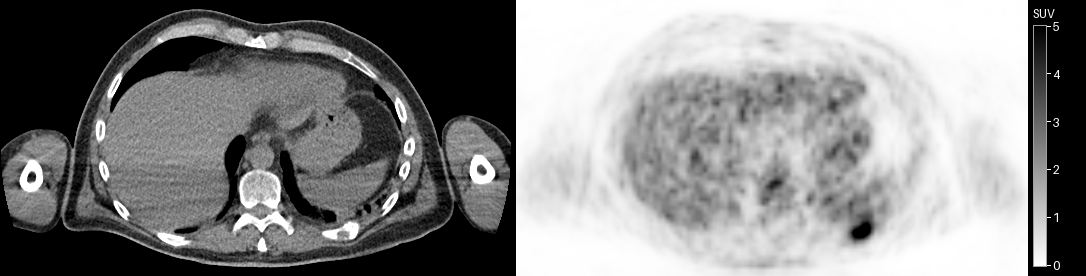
18F-FDG PET/CT, transverse slice; left: CT; right: PET, darker meaning more uptake.
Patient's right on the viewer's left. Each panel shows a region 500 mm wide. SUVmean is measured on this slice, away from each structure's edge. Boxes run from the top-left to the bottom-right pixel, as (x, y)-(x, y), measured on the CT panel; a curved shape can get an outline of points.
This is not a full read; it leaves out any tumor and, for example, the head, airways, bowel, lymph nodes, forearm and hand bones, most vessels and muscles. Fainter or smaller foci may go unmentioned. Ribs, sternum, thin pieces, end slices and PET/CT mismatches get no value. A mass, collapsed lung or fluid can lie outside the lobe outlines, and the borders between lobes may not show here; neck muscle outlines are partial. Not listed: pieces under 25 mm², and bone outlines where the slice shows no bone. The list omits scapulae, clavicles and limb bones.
Lower chest and upper abdomen.
Outlined structures:
- Liver: (104, 73)-(251, 227); SUVmean 2.1
- Left lower lobe: outline (283, 151) (290, 158) (294, 183) (301, 197) (321, 216) (313, 218) (301, 213) (292, 202) (283, 181) (280, 161) and (321, 210)-(335, 221) and (365, 205)-(370, 212)
- Right lower lobe: outline (238, 136) (242, 136) (243, 150) (234, 171) (236, 189) (230, 206) (218, 217) (228, 203) (231, 181) (224, 158) (229, 145) and (181, 228)-(191, 232)
- Right middle lobe: outline (181, 37) (203, 37) (220, 42) (220, 47) (195, 56) (188, 62) (187, 69) (163, 70) (140, 78) (112, 104) (124, 76) (141, 57) (158, 45); SUVmean 0.4, well below the liver
- Left upper lobe: (375, 87)-(391, 104)
- Spleen: (298, 161)-(385, 207); SUVmean 1.8, similar to the liver
- Stomach: (292, 107)-(360, 173); SUVmean 2.2, similar to the liver
- Myocardium: (312, 73)-(345, 101)
- Left ventricle: (329, 81)-(337, 89)
- Right ventricle: (255, 64)-(325, 98); SUVmean 1.6, below the liver
- Aorta: (249, 145)-(274, 167); SUVmean 1.6, below the liver
- Inferior vena cava: (224, 114)-(250, 137); SUVmean 1.6, below the liver
- Left deep back muscles: (268, 227)-(317, 250); SUVmean 0.8
- Right deep back muscles: (206, 227)-(257, 249); SUVmean 0.8
- Sternum: (246, 37)-(265, 47)
- Vertebrae (parts of two levels): (240, 170)-(279, 207) and (232, 211)-(293, 234) and (258, 238)-(265, 250); SUVmean 2.6
- Right ribs: (107, 74)-(120, 98) and (97, 121)-(103, 141) and (100, 162)-(108, 180) and (115, 201)-(128, 220) and (158, 233)-(190, 244)
- Left ribs: (345, 53)-(376, 78) and (395, 99)-(405, 121) and (405, 139)-(413, 155) and (400, 162)-(408, 180) and (381, 193)-(396, 215) and (321, 224)-(357, 238)
Focal uptake at the edge of a left rib, at (335, 220)-(355, 238): peak above SUV 5, the top of the scale.